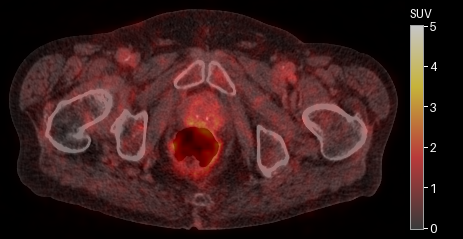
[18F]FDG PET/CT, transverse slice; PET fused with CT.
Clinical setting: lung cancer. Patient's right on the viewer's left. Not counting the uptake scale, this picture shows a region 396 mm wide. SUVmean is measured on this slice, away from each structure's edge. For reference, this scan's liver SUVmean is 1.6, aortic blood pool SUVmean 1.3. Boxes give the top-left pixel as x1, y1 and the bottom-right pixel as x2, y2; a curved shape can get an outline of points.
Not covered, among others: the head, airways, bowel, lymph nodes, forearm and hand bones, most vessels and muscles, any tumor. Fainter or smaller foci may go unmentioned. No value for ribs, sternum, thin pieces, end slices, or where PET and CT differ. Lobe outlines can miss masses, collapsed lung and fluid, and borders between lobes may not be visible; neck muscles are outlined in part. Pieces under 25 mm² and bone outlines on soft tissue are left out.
Pelvic level.
Anatomy and uptake:
Right femoral artery: x1=116 y1=50 x2=129 y2=61
Left gluteus maximus: x1=221 y1=163 x2=360 y2=215; SUVmean 0.5
Right gluteus maximus: x1=47 y1=159 x2=174 y2=215; SUVmean 0.5
Left iliopsoas: x1=300 y1=77 x2=325 y2=98; SUVmean 0.7
Right iliopsoas: x1=84 y1=59 x2=112 y2=78; SUVmean 0.7
Left ischium: x1=256 y1=125 x2=288 y2=176; SUVmean 0.7
Left pubic bone: x1=207 y1=59 x2=235 y2=96; SUVmean 1.2
Right ischium: x1=110 y1=111 x2=146 y2=161; SUVmean 0.7
Right pubic bone: x1=173 y1=59 x2=205 y2=89; SUVmean 0.9
Coccyx or lowest sacrum: x1=193 y1=193 x2=211 y2=206
Left femur: x1=302 y1=103 x2=367 y2=160; SUVmean 0.6
Right femur: x1=45 y1=86 x2=114 y2=152; SUVmean 0.4